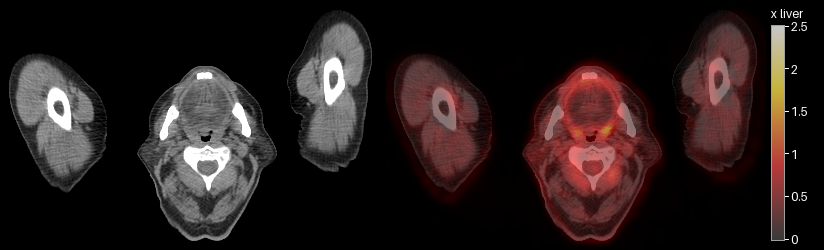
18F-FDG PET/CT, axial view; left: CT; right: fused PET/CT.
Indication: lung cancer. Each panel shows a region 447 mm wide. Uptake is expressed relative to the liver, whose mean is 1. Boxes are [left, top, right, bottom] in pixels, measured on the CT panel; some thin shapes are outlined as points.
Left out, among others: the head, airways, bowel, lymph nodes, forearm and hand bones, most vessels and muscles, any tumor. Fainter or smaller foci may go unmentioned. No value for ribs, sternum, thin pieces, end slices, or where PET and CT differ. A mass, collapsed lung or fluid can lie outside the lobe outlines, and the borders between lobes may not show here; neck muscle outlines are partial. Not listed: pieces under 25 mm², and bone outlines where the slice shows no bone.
Level of the upper cervical spine.
| Structure | Location | Uptake |
|---|---|---|
| left humerus | [324, 58, 343, 103] | mean uptake 0.3 times the liver's |
| right humerus | [48, 88, 70, 128] | mean uptake 0.2 times the liver's |
| cervical vertebra | outline 188,147 228,149 227,160 213,177 208,189 204,176 214,174 219,163 216,159 198,160 195,169 184,156 | mean uptake 0.6 times the liver's |
A focus of increased uptake lies at the level of the upper neck, left of the midline, in front of the spine, at [218, 127, 223, 131]; peak uptake 1.4 times the liver's mean.